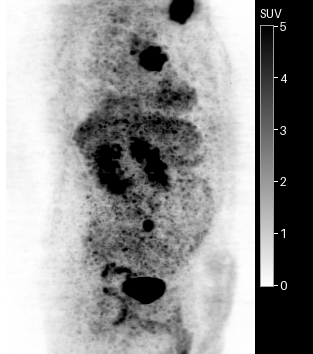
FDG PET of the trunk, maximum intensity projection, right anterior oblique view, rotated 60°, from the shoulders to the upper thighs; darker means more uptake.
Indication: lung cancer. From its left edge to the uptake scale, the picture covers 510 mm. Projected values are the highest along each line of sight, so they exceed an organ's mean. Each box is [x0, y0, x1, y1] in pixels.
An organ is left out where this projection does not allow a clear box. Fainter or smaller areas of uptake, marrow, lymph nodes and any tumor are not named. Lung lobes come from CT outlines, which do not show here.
From top to bottom:
- Heart: [119, 62, 200, 120]; peak over SUV 5, where the scale ends
- Left kidney: [122, 126, 176, 195]; peak over SUV 5, where the scale ends
- Right kidney: [86, 134, 140, 201]; peak over SUV 5, where the scale ends
- Urinary bladder: [120, 272, 168, 306]; peak over SUV 5, where the scale ends
An area of increased uptake lies in the left lung field, in or next to the left upper lobe, covering [135, 45, 168, 73]; peak over SUV 5, where the scale ends. An area of increased uptake lies over the left humerus, covering [165, 0, 194, 24]; peak over SUV 5, where the scale ends. Focal uptake over the pancreas, at [144, 177, 152, 185]: peak over SUV 5, where the scale ends. There is a focus of increased uptake over the pancreas (peak over SUV 5, where the scale ends), at [160, 160, 162, 162]. There is a focus of increased uptake in the chest, left of the midline (peak over SUV 5, where the scale ends), at [128, 34, 141, 55]. A focus of increased uptake lies over the liver, at [140, 137, 145, 139]; peak over SUV 5, where the scale ends.
Further increased uptake at [113, 304, 128, 325], [141, 218, 155, 232], [112, 265, 132, 275], [100, 262, 116, 278] and [102, 287, 109, 294] (highest among them: peak over SUV 5, where the scale ends) lies outside the named organs, though on this projection it may overlap them.